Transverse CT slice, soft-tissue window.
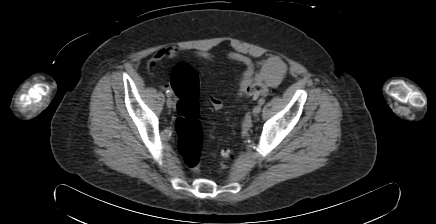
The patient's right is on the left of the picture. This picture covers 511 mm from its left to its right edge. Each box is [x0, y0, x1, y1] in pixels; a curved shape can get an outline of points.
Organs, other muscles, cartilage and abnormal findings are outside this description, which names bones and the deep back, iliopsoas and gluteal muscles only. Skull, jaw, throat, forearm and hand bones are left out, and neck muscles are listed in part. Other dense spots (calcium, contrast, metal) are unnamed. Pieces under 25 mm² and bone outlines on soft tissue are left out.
The slice passes through the pelvis.
| Structure | Location |
|---|---|
| left ilium | outline 301,90 306,96 297,121 269,152 261,155 256,149 265,123 282,111 |
| right ilium | [123, 73, 161, 161] |
| sacrum | [171, 179, 239, 197] |
| left gluteus maximus | outline 312,149 327,151 321,166 280,180 252,196 242,196 242,189 269,168 |
| right gluteus maximus | outline 94,130 127,148 145,165 162,175 171,189 164,192 101,160 96,152 |
| left gluteus medius | [275, 96, 338, 158] |
| right gluteus medius | outline 102,79 109,81 110,100 115,114 142,147 142,151 93,128 92,97 |
| left gluteus minimus | outline 312,93 318,93 321,97 310,120 294,136 285,140 285,136 302,116 307,99 |
| right gluteus minimus | outline 115,75 120,79 123,102 137,133 129,128 116,107 112,88 112,77 |
| left iliopsoas | outline 300,79 305,79 306,84 274,115 265,118 262,115 263,107 |
| right iliopsoas | outline 128,68 149,88 161,93 163,103 158,112 152,111 142,100 127,72 |